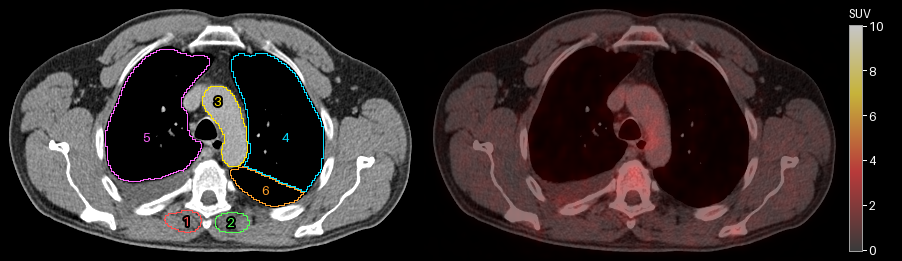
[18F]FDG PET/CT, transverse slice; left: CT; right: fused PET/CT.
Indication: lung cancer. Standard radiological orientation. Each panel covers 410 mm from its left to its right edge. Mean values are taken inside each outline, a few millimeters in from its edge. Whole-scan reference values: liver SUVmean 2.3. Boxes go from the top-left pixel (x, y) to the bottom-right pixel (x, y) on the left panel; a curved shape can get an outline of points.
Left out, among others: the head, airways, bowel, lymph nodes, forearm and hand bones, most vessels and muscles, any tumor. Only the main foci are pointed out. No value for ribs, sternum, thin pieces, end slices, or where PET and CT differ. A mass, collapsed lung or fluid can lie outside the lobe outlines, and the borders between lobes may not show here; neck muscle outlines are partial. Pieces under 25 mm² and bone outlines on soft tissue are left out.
The slice passes through the chest.
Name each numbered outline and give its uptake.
1: right deep back muscles, SUVmean 0.9
2: left deep back muscles, SUVmean 0.8
3: aorta, SUVmean 1.5, below the liver
4: left upper lobe, SUVmean 0.4, well below the liver
5: right upper lobe, SUVmean 0.6, well below the liver
6: left lower lobe, SUVmean 0.6, well below the liver
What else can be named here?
Left scapula: outline (359, 156) (372, 156) (374, 161) (360, 171) (359, 182) (354, 190) (324, 218) (320, 233) (297, 235) (300, 227) (317, 222) (354, 186); SUVmean 1.2
Right scapula: outline (51, 141) (68, 145) (69, 175) (73, 184) (94, 209) (112, 216) (114, 228) (82, 217) (84, 203) (68, 180) (64, 155) (50, 148); SUVmean 0.9
Sternum: (192, 26) to (240, 45)
Vertebrae (parts of two levels): (184, 161) to (230, 217) and (204, 220) to (210, 228); SUVmean 2.4
Right ribs: outline (163, 36) (169, 41) (151, 48) (130, 67) (121, 80) (122, 73) (131, 62) (131, 59) and (96, 130) to (103, 158) and (102, 176) to (120, 200) and outline (187, 182) (189, 182) (189, 187) (185, 191) (180, 191) (167, 198) (158, 211) (149, 214) (138, 212) (144, 204) (154, 203) (164, 196) (178, 191)
Left ribs: (270, 46) to (303, 82) and (322, 110) to (332, 138) and (319, 159) to (332, 188) and (229, 183) to (233, 192) and (271, 206) to (301, 220)